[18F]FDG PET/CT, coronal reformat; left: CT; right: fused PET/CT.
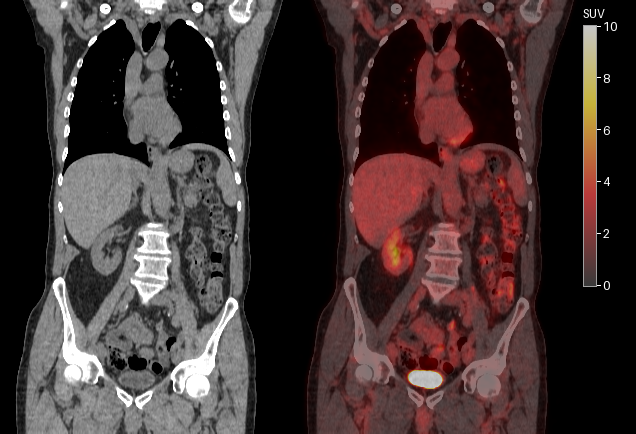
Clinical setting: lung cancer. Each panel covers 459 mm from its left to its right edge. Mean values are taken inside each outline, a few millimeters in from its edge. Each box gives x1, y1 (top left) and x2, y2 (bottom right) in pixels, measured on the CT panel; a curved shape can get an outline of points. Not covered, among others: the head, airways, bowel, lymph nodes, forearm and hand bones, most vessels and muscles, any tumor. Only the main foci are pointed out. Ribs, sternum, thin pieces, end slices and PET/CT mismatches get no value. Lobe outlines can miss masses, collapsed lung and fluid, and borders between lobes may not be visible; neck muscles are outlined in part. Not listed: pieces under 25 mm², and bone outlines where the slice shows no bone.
The plane lies in the middle of the trunk.
On this slice:
- Left adrenal: x1=177 y1=188 x2=184 y2=213
- Right adrenal: x1=128 y1=193 x2=136 y2=208
- Bladder: x1=118 y1=371 x2=153 y2=387; peak above the display maximum of SUV 10
- Right kidney: x1=90 y1=225 x2=122 y2=275; mean SUV 3.6
- Liver: x1=62 y1=153 x2=146 y2=249; mean SUV 2.5
- Lower lobe of the left lung: x1=169 y1=97 x2=228 y2=154; mean SUV 0.5
- Lower lobe of the right lung: x1=63 y1=118 x2=148 y2=171; mean SUV 0.7
- Middle lobe of the right lung: x1=69 y1=83 x2=123 y2=124; mean SUV 0.5
- Upper lobe of the left lung: x1=165 y1=19 x2=219 y2=118; mean SUV 0.4
- Upper lobe of the right lung: x1=76 y1=19 x2=134 y2=87; mean SUV 0.4
- Pancreas: x1=182 y1=183 x2=201 y2=206; mean SUV 1.4
- Spleen: outline 186,144 207,144 221,151 221,154 228,162 233,177 235,186 234,205 229,206 224,203 221,188 216,182 216,172 220,164 218,156 212,150 206,150 205,148 186,148 182,150 182,146; mean SUV 1.9
- Stomach with its contents: x1=167 y1=151 x2=193 y2=173; mean SUV 2.7
- Heart muscle: x1=159 y1=118 x2=181 y2=143; mean SUV 3.1
- Left atrium: x1=132 y1=98 x2=168 y2=136; mean SUV 2.2
- Right atrium: x1=126 y1=118 x2=140 y2=136; mean SUV 1.9
- Left ventricle: x1=162 y1=123 x2=170 y2=134
- Aorta: x1=149 y1=162 x2=169 y2=215 and x1=146 y1=51 x2=167 y2=69; mean SUV 2.1
- Left iliac artery: x1=165 y1=292 x2=176 y2=299 and x1=172 y1=315 x2=178 y2=326
- Left external iliac artery: x1=177 y1=348 x2=182 y2=354
- Right iliac artery: x1=118 y1=300 x2=126 y2=314
- Right external iliac artery: x1=97 y1=343 x2=102 y2=349
- Left iliac vein: x1=152 y1=293 x2=170 y2=306; mean SUV 1.9
- Left external iliac vein: x1=171 y1=351 x2=180 y2=363
- Right iliac vein: x1=124 y1=286 x2=134 y2=301; mean SUV 2.0
- Right external iliac vein: x1=97 y1=348 x2=105 y2=357
- IVC: x1=132 y1=176 x2=138 y2=191 and x1=130 y1=134 x2=143 y2=143 and x1=133 y1=162 x2=138 y2=166
- Portal or splenic vein: x1=179 y1=181 x2=184 y2=187
- Pulmonary artery: x1=138 y1=76 x2=162 y2=92; mean SUV 2.1
- Left gluteus medius: x1=227 y1=315 x2=245 y2=377; mean SUV 0.7
- Right gluteus medius: x1=29 y1=297 x2=52 y2=368; mean SUV 0.7
- Left gluteus minimus: x1=217 y1=329 x2=231 y2=382; mean SUV 0.8
- Right gluteus minimus: x1=48 y1=302 x2=61 y2=359; mean SUV 0.7
- Left iliopsoas muscle: outline 176,285 180,286 187,300 197,330 202,329 211,322 222,309 223,311 217,328 207,339 199,356 191,357 190,359 186,359 183,356 182,327 175,312 174,288 and x1=201 y1=392 x2=216 y2=415; mean SUV 0.8
- Left psoas muscle: x1=174 y1=264 x2=176 y2=271
- Right iliopsoas muscle: outline 130,248 131,268 128,272 126,285 119,293 110,314 96,336 95,349 92,354 85,354 77,347 68,304 79,321 83,325 88,325 118,282 124,258 and x1=56 y1=385 x2=72 y2=401; mean SUV 0.7
- Left iliac bone and acetabulum: outline 229,297 235,300 237,306 217,339 213,366 210,372 194,373 182,388 181,393 175,393 172,387 167,384 173,369 184,360 191,360 201,356 210,337 221,322 225,304; mean SUV 0.9
- Left pubis: x1=135 y1=390 x2=151 y2=408; mean SUV 0.8
- Right pelvic bone around the acetabulum: outline 57,278 61,278 64,283 64,301 70,318 75,347 81,353 93,355 96,358 100,364 104,379 96,382 85,382 81,379 82,374 79,369 74,364 68,363 63,357 64,327 62,309 53,287 53,283; mean SUV 0.9
- Right pubis: x1=116 y1=388 x2=131 y2=407; mean SUV 1.1
- Left clavicle: x1=192 y1=4 x2=201 y2=11; mean SUV 0.3
- Right clavicle: x1=100 y1=4 x2=109 y2=13
- Left femur: x1=186 y1=374 x2=208 y2=398; mean SUV 0.7
- Right femur: x1=64 y1=365 x2=80 y2=382; mean SUV 0.6
- Left humerus: x1=229 y1=0 x2=251 y2=24; mean SUV 0.4
- Right humerus: x1=61 y1=0 x2=65 y2=8
- Vertebrae (parts of five levels): x1=135 y1=0 x2=162 y2=10 and x1=147 y1=225 x2=156 y2=226 and x1=138 y1=232 x2=169 y2=252 and x1=135 y1=257 x2=170 y2=278 and x1=131 y1=281 x2=162 y2=301; mean SUV 1.7
- Right ribs: x1=104 y1=19 x2=114 y2=29 and x1=88 y1=37 x2=95 y2=46 and x1=77 y1=60 x2=81 y2=68 and x1=71 y1=77 x2=76 y2=87 and x1=68 y1=93 x2=72 y2=101 and x1=64 y1=107 x2=68 y2=117 and x1=64 y1=127 x2=68 y2=136 and x1=62 y1=148 x2=67 y2=161 and x1=58 y1=174 x2=61 y2=185 and x1=58 y1=202 x2=61 y2=212 and x1=63 y1=235 x2=66 y2=241
- Left ribs: x1=186 y1=21 x2=196 y2=29 and x1=205 y1=39 x2=212 y2=48 and x1=216 y1=61 x2=220 y2=71 and x1=220 y1=83 x2=224 y2=90 and x1=221 y1=97 x2=225 y2=104 and x1=223 y1=112 x2=228 y2=120 and x1=225 y1=128 x2=229 y2=140 and x1=229 y1=148 x2=234 y2=161 and x1=235 y1=174 x2=239 y2=183 and x1=238 y1=202 x2=240 y2=210 and x1=234 y1=235 x2=237 y2=240
Increased uptake in or close to the right kidney lies at x1=95 y1=230 x2=109 y2=266; SUV up to 6.8 here.
Further areas of uptake in the abdomen or pelvis: x1=218 y1=283 x2=221 y2=294, x1=147 y1=344 x2=150 y2=349 and x1=159 y1=323 x2=162 y2=328; brightest of these: SUV up to 4.6 here.